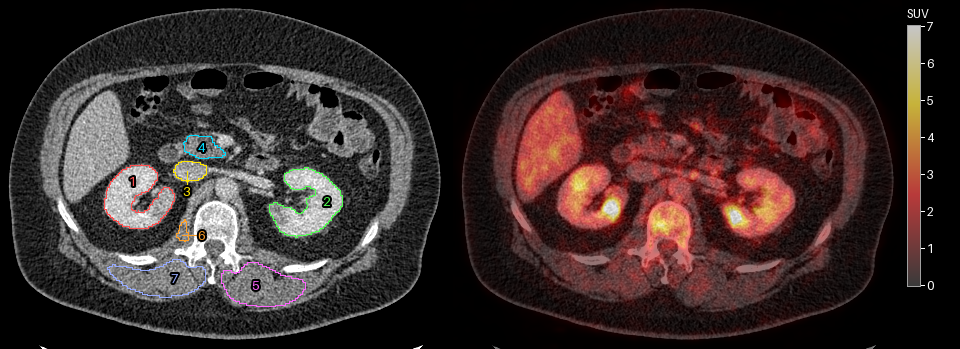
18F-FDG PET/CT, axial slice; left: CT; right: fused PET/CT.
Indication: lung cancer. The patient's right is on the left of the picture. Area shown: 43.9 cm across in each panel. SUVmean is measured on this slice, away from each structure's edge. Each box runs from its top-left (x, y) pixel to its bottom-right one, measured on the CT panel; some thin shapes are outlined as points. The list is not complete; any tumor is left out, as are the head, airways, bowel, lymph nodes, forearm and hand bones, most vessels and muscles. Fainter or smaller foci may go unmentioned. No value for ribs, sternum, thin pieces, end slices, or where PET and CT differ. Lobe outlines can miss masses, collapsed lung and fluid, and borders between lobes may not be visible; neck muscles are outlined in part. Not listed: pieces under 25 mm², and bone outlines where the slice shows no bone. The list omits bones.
Abdominal level.
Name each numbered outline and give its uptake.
1: right kidney, SUVmean 3.6, above the liver
2: left kidney, SUVmean 3.4, above the liver
3: inferior vena cava, SUVmean 1.4, below the liver
4: pancreas, SUVmean 1.5, below the liver
5: left deep back muscles, SUVmean 0.8
6: right psoas
7: right deep back muscles, SUVmean 0.9
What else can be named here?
Liver: (62, 90) to (128, 201); SUVmean 2.7
Aorta: (215, 176) to (237, 197); SUVmean 1.8, below the liver
Increased uptake in or close to the left kidney lies at (273, 207) to (293, 226); peak above SUV 7, the top of the scale. Increased uptake in or close to the right kidney lies at (120, 175) to (132, 190) and (148, 197) to (166, 220); brightest of these: peak above SUV 7, the top of the scale.